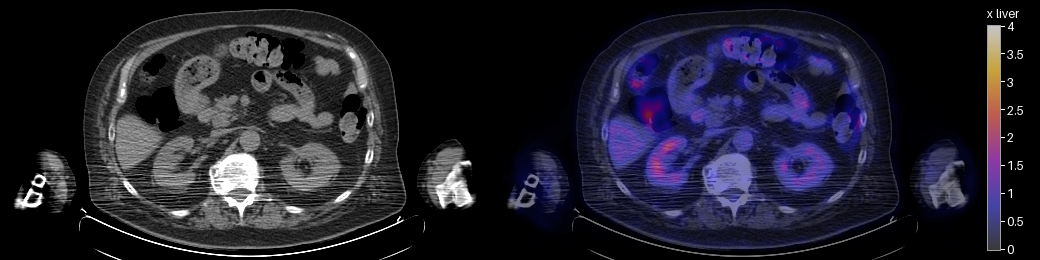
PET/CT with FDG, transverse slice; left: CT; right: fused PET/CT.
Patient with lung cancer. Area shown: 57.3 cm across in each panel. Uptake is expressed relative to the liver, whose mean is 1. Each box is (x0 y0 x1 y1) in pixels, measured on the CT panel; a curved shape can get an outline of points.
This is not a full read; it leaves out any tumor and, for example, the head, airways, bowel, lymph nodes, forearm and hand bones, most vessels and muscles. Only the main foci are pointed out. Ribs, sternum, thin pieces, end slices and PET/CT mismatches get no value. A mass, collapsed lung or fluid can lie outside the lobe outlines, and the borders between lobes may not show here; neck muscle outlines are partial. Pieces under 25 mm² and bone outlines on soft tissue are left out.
The slice passes through the abdomen.
The left kidney is at (279 142 340 190), mean uptake 1.0 times the liver's. Right kidney, (153 136 195 186), mean uptake 1.4 times the liver's. The liver is at (115 115 162 168), here 0.9 times the whole liver's mean. Pancreas, (210 96 231 126), mean uptake 0.6 times the liver's. Stomach (176 55 219 94): mean uptake 0.4 times the liver's. Aorta, (238 129 259 150), mean uptake 0.8 times the liver's. Inferior vena cava at (211 129 227 136). The left deep back muscles are at (246 204 295 228), mean uptake 0.3 times the liver's. Right deep back muscles, (193 207 236 227), mean uptake 0.3 times the liver's. The left humerus is at (436 164 464 205), mean uptake 0.2 times the liver's. Vertebra (216 155 259 217): mean uptake 0.5 times the liver's. Right ribs: (109 124 113 140) and (123 179 136 194) and (171 211 187 215). The left ribs are at (368 112 373 125) and (366 150 372 163) and (335 191 350 202) and (286 207 303 212).
There is also increased uptake at (153 112 157 117) (peak uptake 2.2 times the liver's mean).